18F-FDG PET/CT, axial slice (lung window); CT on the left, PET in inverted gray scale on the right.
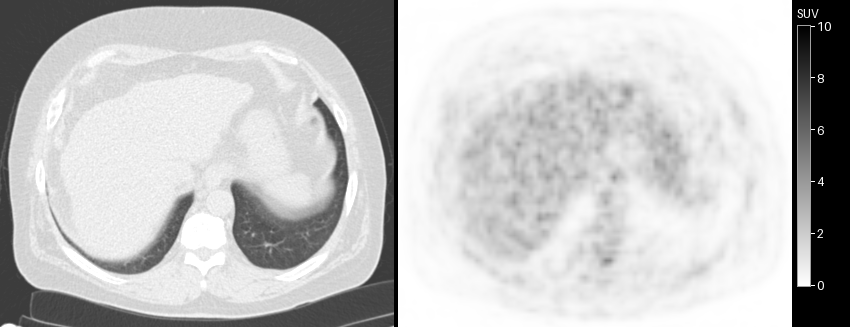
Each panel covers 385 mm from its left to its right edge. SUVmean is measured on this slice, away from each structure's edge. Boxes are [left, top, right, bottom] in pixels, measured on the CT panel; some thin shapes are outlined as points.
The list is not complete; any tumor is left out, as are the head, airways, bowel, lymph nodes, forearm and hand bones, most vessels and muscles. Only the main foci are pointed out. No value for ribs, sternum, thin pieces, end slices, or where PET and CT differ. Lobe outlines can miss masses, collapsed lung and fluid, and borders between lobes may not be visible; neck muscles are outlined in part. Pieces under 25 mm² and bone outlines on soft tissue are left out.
Level of the lung bases and upper abdomen.
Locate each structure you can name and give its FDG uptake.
| Structure | Location | Uptake |
|---|---|---|
| liver | [59, 73, 252, 257] | SUVmean about 2.2 |
| left lower lobe | outline 321,101 336,119 342,133 348,167 345,198 336,228 314,254 297,265 285,269 253,265 233,237 235,201 230,184 240,181 254,187 284,209 303,209 322,201 333,188 330,175 337,163 337,149 327,134 323,115 315,106 315,102 | SUVmean about 0.5 |
| right lower lobe | outline 190,192 192,202 174,242 162,260 146,271 121,274 99,268 64,237 92,258 103,261 132,258 149,246 160,232 176,199 | SUVmean about 0.5 |
| spleen | [267, 173, 309, 203] | SUVmean about 1.6 |
| stomach | [238, 110, 289, 185] | SUVmean about 2.6; within 1 cm of its outline or inside it: peak SUV 4.2 in this picture |
| aorta | [206, 190, 232, 215] | SUVmean about 1.4 |
| inferior vena cava | [173, 175, 180, 183] | - |
| left deep back muscles | [209, 269, 262, 297] | SUVmean about 0.9 |
| right deep back muscles | [140, 267, 199, 300] | SUVmean about 0.9 |
| vertebrae (parts of two levels) | [181, 213, 225, 248] and [213, 253, 222, 257] and [186, 255, 223, 274] | - |
| right ribs | [47, 96, 63, 126] and [36, 161, 43, 191] and outline 63,246 77,253 101,272 123,282 109,282 93,274 78,265 64,251 | - |
| left ribs | [332, 99, 345, 129] and [347, 172, 356, 211] and outline 323,253 326,255 322,262 296,279 278,279 276,277 296,270 310,259 | - |